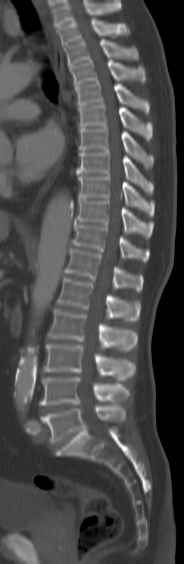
Sagittal CT following the curve of the spine, bone window.
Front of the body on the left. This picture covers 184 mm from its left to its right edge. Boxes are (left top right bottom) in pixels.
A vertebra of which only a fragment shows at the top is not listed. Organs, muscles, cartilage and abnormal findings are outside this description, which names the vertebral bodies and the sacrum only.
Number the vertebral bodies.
T1: (54 7 71 24). T2 at (59 24 77 42). The T3 vertebra is at (67 45 88 62). T4 at (70 63 96 84). T5: (77 84 100 104). T6 at (80 105 105 125). The T7 vertebra is at (81 129 108 149). T8 at (80 153 109 173). T9 at (81 177 109 197). The T10 vertebra is at (78 201 109 221). T11: (75 225 106 248). T12 at (68 252 100 277). L1 at (61 281 91 305). The L2 vertebra is at (51 311 83 338). The L3 vertebra is at (47 345 82 371). L4 at (44 378 77 404). L5: (46 408 81 440). Sacrum and coccyx at (56 426 150 554).